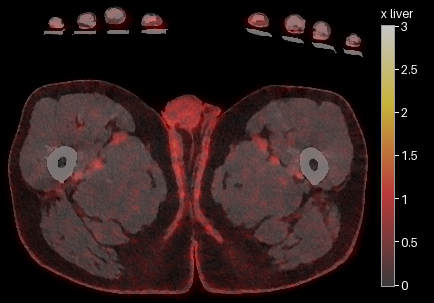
PET/CT with FDG, transverse slice; PET fused with CT.
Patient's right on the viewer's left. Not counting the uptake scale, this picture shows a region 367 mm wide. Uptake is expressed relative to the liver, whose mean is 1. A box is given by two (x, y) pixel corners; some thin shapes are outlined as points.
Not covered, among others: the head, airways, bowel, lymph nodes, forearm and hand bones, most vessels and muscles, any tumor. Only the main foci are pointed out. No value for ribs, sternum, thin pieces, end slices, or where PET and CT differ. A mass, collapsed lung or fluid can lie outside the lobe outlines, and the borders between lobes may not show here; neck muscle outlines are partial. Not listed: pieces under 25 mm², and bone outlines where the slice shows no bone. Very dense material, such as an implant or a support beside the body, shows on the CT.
Upper thighs.
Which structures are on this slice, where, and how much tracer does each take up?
| Structure | Location |
|---|---|
| left gluteus maximus | (283, 201)-(334, 261) |
| right gluteus maximus | (44, 208)-(114, 270) |
| left femur | (299, 145)-(329, 184) |
| right femur | (46, 144)-(77, 181) |